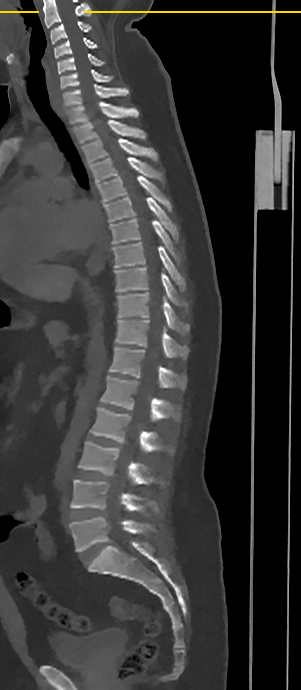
The yellow line on this side view shows where the following axial slice lies.
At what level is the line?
The line crosses the C2 vertebral body.
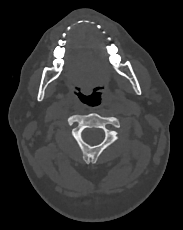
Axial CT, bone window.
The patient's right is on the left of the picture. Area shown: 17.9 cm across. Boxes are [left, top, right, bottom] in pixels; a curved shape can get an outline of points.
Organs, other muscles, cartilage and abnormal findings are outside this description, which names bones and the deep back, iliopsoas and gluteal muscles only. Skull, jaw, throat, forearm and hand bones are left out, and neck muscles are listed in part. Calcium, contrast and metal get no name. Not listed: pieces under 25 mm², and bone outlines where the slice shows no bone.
[{"structure": "C2", "location": "[68, 114, 121, 164]"}]